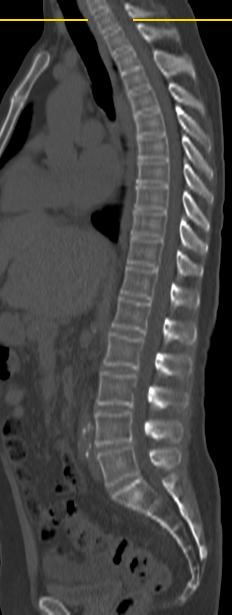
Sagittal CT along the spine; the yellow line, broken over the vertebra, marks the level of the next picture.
Level: T1.
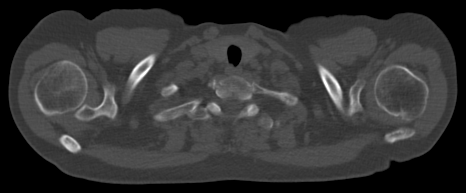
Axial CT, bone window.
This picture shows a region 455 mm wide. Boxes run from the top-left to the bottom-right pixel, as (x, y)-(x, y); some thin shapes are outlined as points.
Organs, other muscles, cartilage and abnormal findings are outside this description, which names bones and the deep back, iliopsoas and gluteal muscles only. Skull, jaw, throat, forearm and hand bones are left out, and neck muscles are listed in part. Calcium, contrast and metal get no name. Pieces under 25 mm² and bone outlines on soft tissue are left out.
The T1 vertebra is at (215, 76)-(252, 100) and (233, 104)-(258, 123) and (212, 110)-(223, 117). Part of T2 at (189, 102)-(220, 120) and (259, 116)-(272, 128). Left 1st rib: (256, 86)-(297, 104). Right 1st rib: (161, 84)-(178, 95). The right 2nd rib is at (155, 100)-(201, 120). Left clavicle at outline (317, 64) (325, 67) (335, 78) (349, 119) (333, 102). Right clavicle at outline (151, 53) (157, 54) (155, 61) (127, 95) (127, 83) (133, 69). Left humerus: (374, 65)-(428, 121). Right humerus at (34, 60)-(87, 115). The left scapula is at (346, 84)-(365, 118) and (386, 127)-(413, 142). The right scapula is at (72, 86)-(117, 120) and (58, 135)-(80, 152). Left deep back muscles at (235, 121)-(264, 149). The right deep back muscles are at (192, 121)-(221, 148).